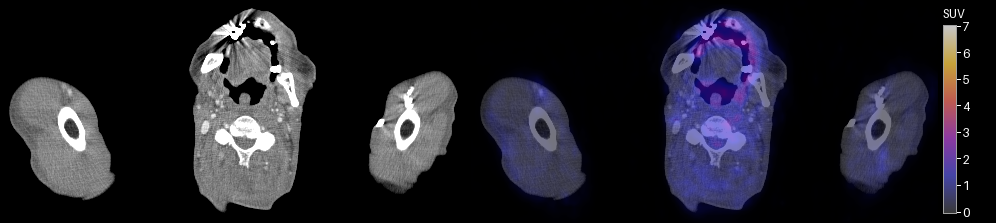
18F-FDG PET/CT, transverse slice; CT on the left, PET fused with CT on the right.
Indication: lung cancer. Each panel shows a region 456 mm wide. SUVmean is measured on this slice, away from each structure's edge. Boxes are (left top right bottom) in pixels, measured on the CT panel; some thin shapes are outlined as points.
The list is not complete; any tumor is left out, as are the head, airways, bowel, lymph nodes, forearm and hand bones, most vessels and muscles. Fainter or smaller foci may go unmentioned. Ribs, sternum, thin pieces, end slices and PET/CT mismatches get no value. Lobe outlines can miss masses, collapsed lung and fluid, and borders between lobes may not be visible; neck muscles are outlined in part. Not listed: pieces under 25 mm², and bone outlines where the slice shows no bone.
Level of the middle cervical spine.
On this slice:
Left humerus: (394 99 419 150); SUVmean 0.3
Right humerus: (57 106 85 151); SUVmean 0.2
Cervical vertebrae (parts of two levels): (235 116 257 128) and outline 232,125 242,134 252,133 258,125 260,132 271,134 274,141 266,150 253,150 247,159 247,167 239,164 241,159 235,146 231,142 222,144 215,138 216,134 224,129 241,149 251,148 258,137 233,135 230,132
Focal uptake at the level of the middle of the neck, over 4 cm in front of the spine, at (265 41 276 45): peak SUV 2.8 in this picture.